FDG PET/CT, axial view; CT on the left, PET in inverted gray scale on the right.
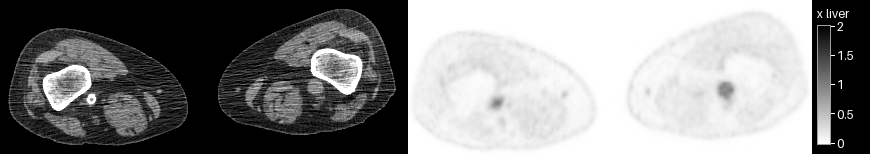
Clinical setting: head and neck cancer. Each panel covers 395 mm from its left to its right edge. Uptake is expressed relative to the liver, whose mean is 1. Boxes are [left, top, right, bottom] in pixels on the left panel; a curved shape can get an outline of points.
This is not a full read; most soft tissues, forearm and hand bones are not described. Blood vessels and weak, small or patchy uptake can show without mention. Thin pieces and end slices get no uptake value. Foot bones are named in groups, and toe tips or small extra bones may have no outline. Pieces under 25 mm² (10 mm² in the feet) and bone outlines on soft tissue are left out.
Thighs.
| Structure | Location | Uptake |
|---|---|---|
| left femur | [311, 49, 361, 94] | mean uptake 0.1 times the liver's |
| right femur | [43, 65, 90, 110] | mean uptake 0.1 times the liver's |